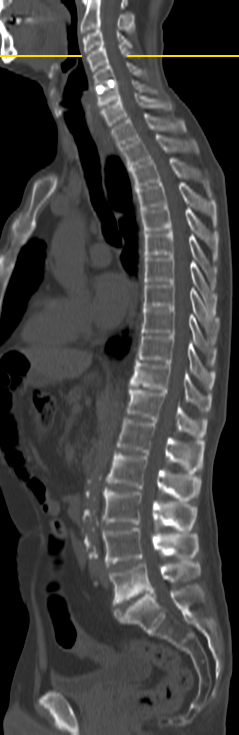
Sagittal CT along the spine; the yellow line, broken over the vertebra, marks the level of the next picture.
The line crosses the C4 vertebral body.
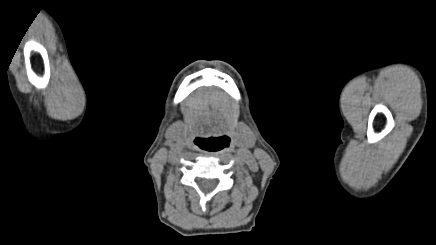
Axial CT, soft-tissue window.
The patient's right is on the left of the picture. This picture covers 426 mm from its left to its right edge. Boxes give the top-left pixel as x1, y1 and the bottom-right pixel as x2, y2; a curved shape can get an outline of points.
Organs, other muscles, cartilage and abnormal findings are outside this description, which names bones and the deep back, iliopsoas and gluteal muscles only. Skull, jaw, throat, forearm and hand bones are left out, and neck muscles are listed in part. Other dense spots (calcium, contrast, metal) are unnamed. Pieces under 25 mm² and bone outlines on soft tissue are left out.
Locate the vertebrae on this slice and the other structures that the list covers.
[{"structure": "C4 vertebra", "location": "x1=181 y1=158 x2=232 y2=209"}, {"structure": "left humerus", "location": "x1=367 y1=104 x2=391 y2=143"}, {"structure": "right humerus", "location": "x1=24 y1=39 x2=49 y2=89"}]